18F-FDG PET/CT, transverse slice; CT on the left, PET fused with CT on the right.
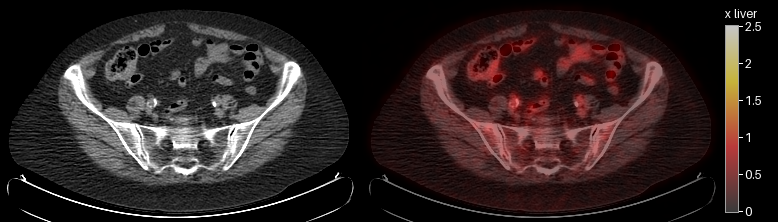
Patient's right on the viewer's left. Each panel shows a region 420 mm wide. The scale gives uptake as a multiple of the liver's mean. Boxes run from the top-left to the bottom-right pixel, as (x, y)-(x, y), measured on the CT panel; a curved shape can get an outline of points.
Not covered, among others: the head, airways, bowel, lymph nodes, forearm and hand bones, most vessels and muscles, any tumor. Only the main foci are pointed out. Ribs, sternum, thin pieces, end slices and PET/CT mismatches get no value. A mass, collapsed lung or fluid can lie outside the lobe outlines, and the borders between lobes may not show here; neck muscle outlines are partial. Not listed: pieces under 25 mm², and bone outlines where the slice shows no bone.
Pelvic level.
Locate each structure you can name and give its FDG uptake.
The left iliac artery is at (213, 97)-(219, 104). Right iliac artery: (147, 98)-(156, 106). The left iliac vein is at (215, 109)-(223, 117). Right iliac vein at (146, 106)-(153, 114). Left deep back muscles: (196, 172)-(213, 182). The right deep back muscles are at (158, 169)-(181, 182), mean uptake 0.3 times the liver's. Left gluteus maximus outline (286, 131) (289, 132) (288, 140) (276, 155) (244, 174) (229, 175) (253, 149): mean uptake 0.2 times the liver's. Right gluteus maximus outline (78, 136) (89, 138) (133, 162) (147, 174) (149, 181) (123, 176) (99, 164) (81, 149) (77, 142): mean uptake 0.2 times the liver's. Left gluteus medius, outline (298, 85) (304, 89) (299, 115) (292, 122) (249, 145) (258, 126) (287, 100), mean uptake 0.2 times the liver's. Right gluteus medius outline (62, 95) (70, 97) (113, 133) (122, 148) (117, 149) (74, 127) (60, 108) (59, 100): mean uptake 0.3 times the liver's. Left iliacus outline (278, 82) (281, 85) (280, 90) (264, 110) (247, 120) (237, 119) (237, 114) (242, 109) (264, 103) (274, 92): mean uptake 0.2 times the liver's. Left psoas, (219, 95)-(236, 111), mean uptake 0.3 times the liver's. The right iliopsoas is at (92, 96)-(144, 121), mean uptake 0.3 times the liver's. The left ilium is at outline (287, 62) (293, 62) (299, 67) (299, 75) (288, 93) (257, 122) (240, 155) (227, 169) (223, 169) (224, 154) (234, 130) (233, 126) (255, 119) (272, 104) (282, 89), mean uptake 0.5 times the liver's. Right ilium outline (73, 65) (79, 66) (86, 93) (103, 114) (114, 121) (136, 126) (146, 157) (146, 169) (129, 153) (115, 130) (79, 99) (65, 76): mean uptake 0.5 times the liver's. The sacrum is at (137, 126)-(232, 174), mean uptake 0.3 times the liver's.